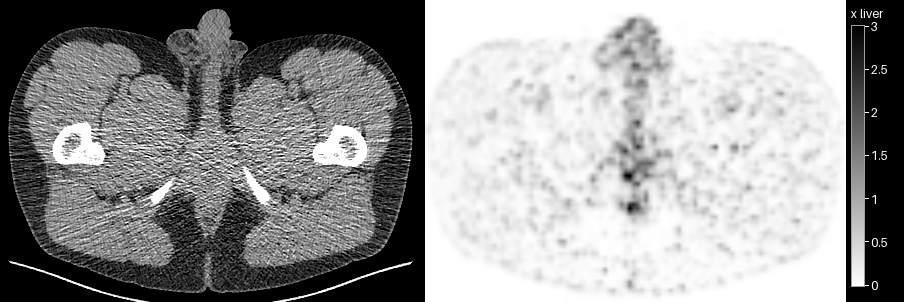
18F-FDG PET/CT, transverse slice; left: CT; right: PET, darker meaning more uptake.
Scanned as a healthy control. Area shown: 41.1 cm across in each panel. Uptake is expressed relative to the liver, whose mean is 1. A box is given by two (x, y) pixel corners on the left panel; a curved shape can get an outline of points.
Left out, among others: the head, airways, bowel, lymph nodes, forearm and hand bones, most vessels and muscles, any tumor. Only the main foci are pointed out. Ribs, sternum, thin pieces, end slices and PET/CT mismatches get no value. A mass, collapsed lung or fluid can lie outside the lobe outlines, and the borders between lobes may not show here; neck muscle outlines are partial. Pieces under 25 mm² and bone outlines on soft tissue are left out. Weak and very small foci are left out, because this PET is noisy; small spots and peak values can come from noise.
Pelvis.
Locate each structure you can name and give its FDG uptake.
The left gluteus maximus is at (247, 179)-(369, 265), about 0.2 x liver. The right gluteus maximus is at (50, 179)-(169, 262), about 0.2 x liver. Left ischiopubic ramus and ischium: outline (244, 168) (258, 185) (265, 189) (268, 194) (266, 204) (256, 198) (247, 182). Right ischium: (152, 182)-(171, 202). Left femur (313, 124)-(367, 166): about 0.2 x liver. The right femur is at (52, 122)-(104, 164), about 0.2 x liver.